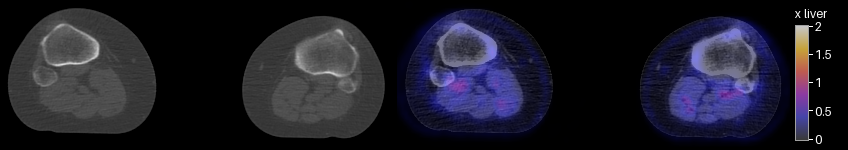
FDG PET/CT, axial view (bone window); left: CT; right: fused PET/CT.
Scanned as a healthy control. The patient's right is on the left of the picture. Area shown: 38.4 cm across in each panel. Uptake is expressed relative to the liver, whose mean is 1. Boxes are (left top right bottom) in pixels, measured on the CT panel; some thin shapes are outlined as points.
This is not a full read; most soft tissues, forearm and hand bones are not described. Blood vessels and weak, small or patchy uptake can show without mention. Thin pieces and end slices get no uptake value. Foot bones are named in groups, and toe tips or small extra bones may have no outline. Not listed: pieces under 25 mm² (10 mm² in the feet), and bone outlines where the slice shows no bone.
At or near the knees.
Left fibula: (337 77 356 92). Right fibula (34 67 56 86): about 0.3 x liver. The left tibia is at (295 29 357 80), about 0.1 x liver. Right tibia (41 23 99 67): about 0.1 x liver.